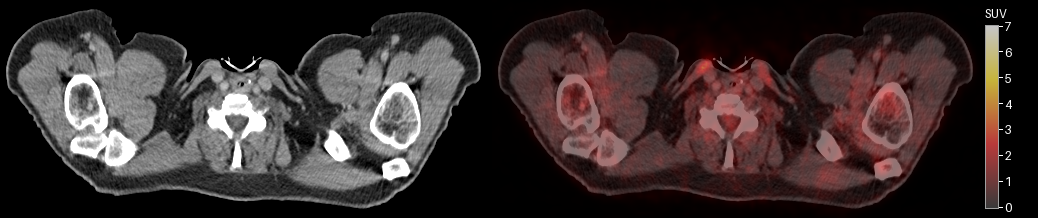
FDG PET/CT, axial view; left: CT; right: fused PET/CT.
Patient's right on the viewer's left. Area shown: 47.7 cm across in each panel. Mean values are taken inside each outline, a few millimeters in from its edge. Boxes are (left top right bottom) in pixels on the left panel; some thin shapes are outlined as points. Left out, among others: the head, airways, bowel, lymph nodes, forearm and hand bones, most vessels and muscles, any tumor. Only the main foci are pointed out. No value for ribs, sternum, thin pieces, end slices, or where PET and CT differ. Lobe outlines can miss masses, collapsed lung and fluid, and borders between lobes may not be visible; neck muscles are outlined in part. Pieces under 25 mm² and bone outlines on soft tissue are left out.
Level of the middle cervical spine.
On this slice:
Left paraspinal muscles (part): (244 134 271 169); mean SUV 0.7
Right paraspinal muscles (part): (200 131 228 164); mean SUV 0.8
Left clavicle: (325 131 353 160); mean SUV 0.8
Right clavicle: (105 131 136 164); mean SUV 0.9
Left humerus: (370 82 420 149); mean SUV 1.1
Right humerus: (64 74 107 133); mean SUV 1.1
Left scapula: (383 157 408 180); mean SUV 1.2
Right scapula: (71 132 107 157); mean SUV 0.8
Cervical vertebrae (parts of three levels): (226 95 246 104) and (207 102 266 137) and (259 119 264 126) and (230 145 240 169); mean SUV 0.9